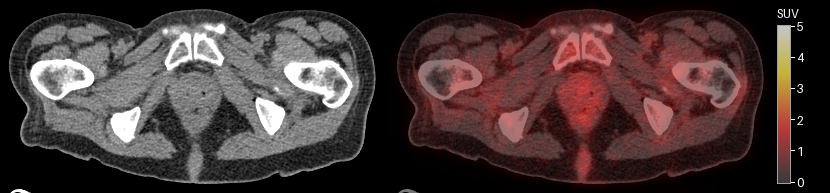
[18F]FDG PET/CT, transverse slice; CT on the left, PET fused with CT on the right.
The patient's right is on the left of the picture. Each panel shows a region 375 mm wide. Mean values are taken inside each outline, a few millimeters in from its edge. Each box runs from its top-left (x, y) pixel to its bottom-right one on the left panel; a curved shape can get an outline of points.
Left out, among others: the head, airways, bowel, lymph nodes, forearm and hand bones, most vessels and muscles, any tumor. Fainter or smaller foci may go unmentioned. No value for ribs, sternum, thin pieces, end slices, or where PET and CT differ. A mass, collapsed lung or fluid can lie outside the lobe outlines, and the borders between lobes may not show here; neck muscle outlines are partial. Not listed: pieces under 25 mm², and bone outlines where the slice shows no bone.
The slice passes through the pelvis.
Left gluteus maximus (221, 111) to (341, 160): SUVmean 0.5. Right gluteus maximus, outline (50, 104) (84, 111) (107, 135) (125, 144) (145, 136) (157, 136) (171, 145) (171, 154) (160, 158) (124, 154) (107, 149) (84, 135) (55, 129) (44, 117) (45, 105), SUVmean 0.5. The left iliopsoas is at (276, 31) to (312, 55), SUVmean 0.7. Right iliopsoas (81, 42) to (107, 64): SUVmean 0.6. Left pubic bone, (193, 25) to (224, 66), SUVmean 1.3. The left ischium is at (256, 98) to (284, 134), SUVmean 1.0. Right pubic bone, (165, 30) to (191, 70), SUVmean 1.5. Right ischium (112, 107) to (140, 141): SUVmean 0.9. The left femur is at (283, 60) to (352, 107), SUVmean 0.6. Right femur, (31, 58) to (94, 99), SUVmean 0.6.